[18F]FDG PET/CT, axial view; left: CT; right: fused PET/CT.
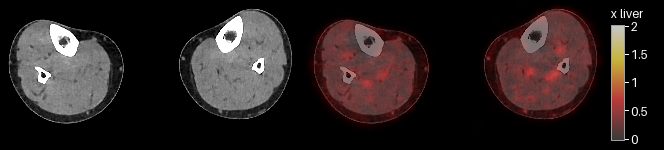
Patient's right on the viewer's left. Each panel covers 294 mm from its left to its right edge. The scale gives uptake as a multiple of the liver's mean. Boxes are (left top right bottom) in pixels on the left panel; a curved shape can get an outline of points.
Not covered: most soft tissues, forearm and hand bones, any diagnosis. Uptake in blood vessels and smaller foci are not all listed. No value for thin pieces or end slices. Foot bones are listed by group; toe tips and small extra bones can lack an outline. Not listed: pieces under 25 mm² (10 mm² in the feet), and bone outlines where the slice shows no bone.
The slice passes through the lower legs.
[{"structure": "left fibula", "location": "(252 57 264 73)"}, {"structure": "right fibula", "location": "(35 66 49 84)"}, {"structure": "left tibia", "location": "(216 16 243 53)", "uptake": "mean uptake 0.1 times the liver's"}, {"structure": "right tibia", "location": "(49 23 77 56)", "uptake": "mean uptake 0.1 times the liver's"}]